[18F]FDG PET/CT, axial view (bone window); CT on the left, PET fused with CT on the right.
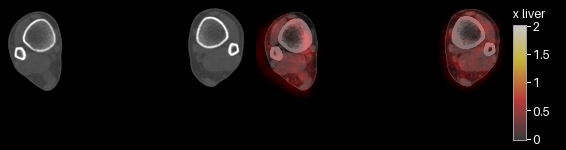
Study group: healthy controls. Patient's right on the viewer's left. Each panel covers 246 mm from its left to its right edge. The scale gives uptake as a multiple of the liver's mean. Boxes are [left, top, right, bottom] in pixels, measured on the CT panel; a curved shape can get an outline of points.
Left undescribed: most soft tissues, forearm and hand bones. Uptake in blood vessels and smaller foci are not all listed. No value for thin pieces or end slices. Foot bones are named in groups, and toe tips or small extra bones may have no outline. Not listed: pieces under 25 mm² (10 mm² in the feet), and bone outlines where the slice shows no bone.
The slice passes through the lower legs.
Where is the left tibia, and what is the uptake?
At [195, 16, 228, 49]; mean uptake 0.1 times the liver's.
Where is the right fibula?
At [14, 46, 26, 60].
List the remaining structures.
Left fibula: [227, 42, 238, 56]
Right tibia: [22, 18, 56, 52]; mean uptake 0.2 times the liver's